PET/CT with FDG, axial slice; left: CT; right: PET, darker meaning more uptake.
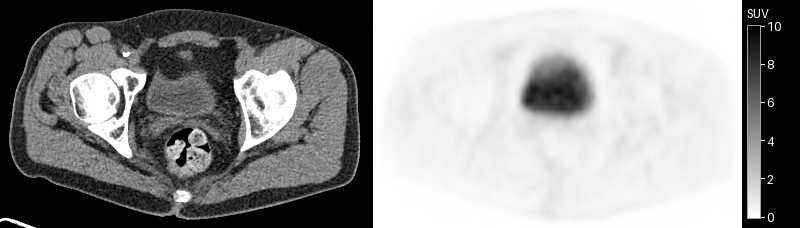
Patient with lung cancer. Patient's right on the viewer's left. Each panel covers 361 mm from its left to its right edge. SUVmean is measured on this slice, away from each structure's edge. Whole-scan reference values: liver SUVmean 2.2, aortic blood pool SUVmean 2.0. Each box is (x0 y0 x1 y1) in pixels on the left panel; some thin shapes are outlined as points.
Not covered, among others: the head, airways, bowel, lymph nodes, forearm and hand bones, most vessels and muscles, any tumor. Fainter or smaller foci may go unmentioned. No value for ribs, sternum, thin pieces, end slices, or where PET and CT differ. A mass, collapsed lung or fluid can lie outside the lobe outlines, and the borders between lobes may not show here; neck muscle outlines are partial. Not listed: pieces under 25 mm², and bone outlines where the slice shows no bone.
Pelvic level.
On this slice:
Urinary bladder: (147 72 215 115); peak SUV 9.2 in this picture
Left external iliac or femoral artery: (245 49 255 58)
Right external iliac or femoral artery: (122 45 130 55)
Left external iliac or femoral vein: (236 55 245 71)
Right external iliac or femoral vein: (128 50 139 64)
Left gluteus maximus: (205 132 341 201); SUVmean 0.5
Right gluteus maximus: outline 31,118 134,172 155,179 159,184 158,194 35,158 26,143 26,122; SUVmean 0.5
Left gluteus medius: (302 69 342 141); SUVmean 0.6
Right gluteus medius: (32 62 50 118); SUVmean 0.6
Left gluteus minimus: (285 67 316 134); SUVmean 0.7
Right gluteus minimus: outline 51,82 56,85 56,94 70,118 60,114 46,98 46,90
Left iliopsoas: (249 44 299 71); SUVmean 0.7
Right iliopsoas: (91 41 119 66); SUVmean 0.6
Left ilium and acetabulum: (233 69 295 151); SUVmean 0.6
Right hip bone around the acetabulum: outline 120,68 145,74 142,88 134,95 126,117 126,143 130,149 130,156 126,157 89,128 92,120 108,117 123,97 123,92 118,90 111,77 111,72; SUVmean 0.8
Coccyx or lowest sacrum: (175 190 189 200)
Right femur: (69 73 118 123); SUVmean 0.3